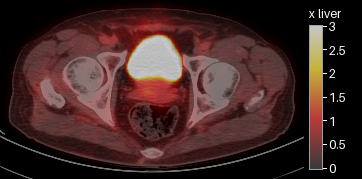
[18F]FDG PET/CT, axial view; PET fused with CT.
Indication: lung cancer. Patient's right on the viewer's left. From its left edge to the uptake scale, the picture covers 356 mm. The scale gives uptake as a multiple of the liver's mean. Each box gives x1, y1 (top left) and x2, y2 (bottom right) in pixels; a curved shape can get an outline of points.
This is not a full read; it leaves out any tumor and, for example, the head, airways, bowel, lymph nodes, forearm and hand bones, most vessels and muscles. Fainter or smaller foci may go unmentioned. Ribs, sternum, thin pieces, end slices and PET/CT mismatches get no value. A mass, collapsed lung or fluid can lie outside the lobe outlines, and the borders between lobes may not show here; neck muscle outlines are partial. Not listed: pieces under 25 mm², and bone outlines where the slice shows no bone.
Pelvic level.
Urinary bladder x1=128 y1=37 x2=180 y2=85: peak above 3 times the liver's mean, the top of the scale. Left external iliac or femoral artery: x1=201 y1=42 x2=209 y2=49. Right femoral artery: x1=100 y1=36 x2=107 y2=43. Left external iliac or femoral vein: x1=193 y1=45 x2=202 y2=54. The right external iliac or femoral vein is at x1=107 y1=38 x2=115 y2=47. Left gluteus maximus, x1=172 y1=110 x2=269 y2=153, mean uptake 0.3 times the liver's. The right gluteus maximus is at outline 39,106 56,115 83,120 117,134 131,148 128,152 123,152 86,139 46,132 34,124 34,112, mean uptake 0.3 times the liver's. Right gluteus medius at x1=27 y1=64 x2=42 y2=93. Left gluteus minimus: x1=247 y1=62 x2=256 y2=89. Left iliopsoas x1=206 y1=39 x2=242 y2=58: mean uptake 0.3 times the liver's. Right iliopsoas x1=70 y1=34 x2=100 y2=51: mean uptake 0.4 times the liver's. Left hip bone around the acetabulum x1=183 y1=56 x2=228 y2=126: mean uptake 0.3 times the liver's. Right hip bone around the acetabulum, outline 104,52 125,52 124,61 115,71 111,84 110,124 77,97 94,90 104,82 107,73 97,60 97,56, mean uptake 0.4 times the liver's. The coccyx or lowest sacrum is at x1=142 y1=148 x2=161 y2=157. Left femur x1=203 y1=61 x2=239 y2=99 and x1=251 y1=97 x2=257 y2=104: mean uptake 0.1 times the liver's. Right femur x1=62 y1=56 x2=103 y2=94 and x1=41 y1=78 x2=63 y2=106: mean uptake 0.2 times the liver's.